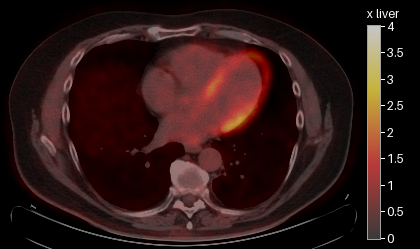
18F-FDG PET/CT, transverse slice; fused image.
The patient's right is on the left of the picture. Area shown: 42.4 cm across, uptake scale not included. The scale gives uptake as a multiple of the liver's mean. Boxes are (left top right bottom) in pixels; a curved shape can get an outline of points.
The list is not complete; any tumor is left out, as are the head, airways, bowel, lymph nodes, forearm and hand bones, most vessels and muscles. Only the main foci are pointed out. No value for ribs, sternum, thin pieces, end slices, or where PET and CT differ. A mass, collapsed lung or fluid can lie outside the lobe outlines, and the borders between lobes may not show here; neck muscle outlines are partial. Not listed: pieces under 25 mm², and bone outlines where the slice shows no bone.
Thoracic level.
Left lower lobe (213 134 288 207): mean uptake 0.3 times the liver's. Right lower lobe (72 115 182 210): mean uptake 0.3 times the liver's. Right middle lobe, (69 40 155 124), mean uptake 0.4 times the liver's. Left upper lobe (237 45 296 156): mean uptake 0.2 times the liver's. Myocardium, outline 236,57 248,58 254,62 260,74 260,87 249,112 234,125 223,128 219,123 245,101 250,86 249,76 242,67 235,66 215,88 200,86 200,82 224,62, mean uptake 1.5 times the liver's. The left atrium is at (164 106 218 142), mean uptake 0.7 times the liver's. The right atrium is at (142 68 178 112), mean uptake 0.6 times the liver's. Left ventricle (194 67 249 122): mean uptake 0.8 times the liver's. Right ventricle (166 45 227 84): mean uptake 0.7 times the liver's. The aorta is at (199 148 222 171), mean uptake 0.6 times the liver's. Left deep back muscles, (194 212 229 227), mean uptake 0.4 times the liver's. The right deep back muscles are at (152 212 184 226), mean uptake 0.3 times the liver's. Right scapula: (42 137 52 150). The sternum is at (156 26 196 39). The vertebrae (parts of three levels) are at (173 163 201 178) and (174 172 206 194) and (195 201 202 205) and (173 204 204 216) and (187 222 191 228). Right ribs: (71 52 82 66) and (64 77 71 92) and (62 106 68 123) and (69 143 79 170) and outline 170,189 173,191 173,198 158,212 146,216 131,216 121,213 142,212 158,207 165,202. The left ribs are at (250 38 260 44) and (280 54 291 66) and (293 82 300 96) and (296 111 302 128) and (286 146 297 179) and outline 205,191 207,191 209,199 216,206 243,212 239,214 228,214 217,210 204,200 203,194.